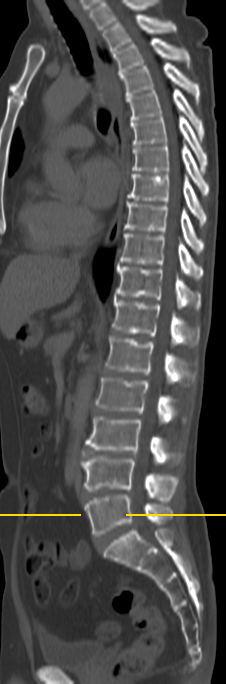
The yellow line on this side view shows where the following axial slice lies.
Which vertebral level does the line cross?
The line crosses the L5 vertebral body.
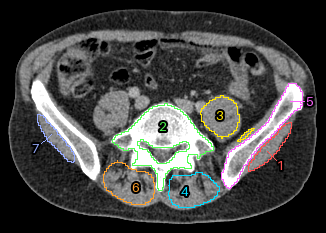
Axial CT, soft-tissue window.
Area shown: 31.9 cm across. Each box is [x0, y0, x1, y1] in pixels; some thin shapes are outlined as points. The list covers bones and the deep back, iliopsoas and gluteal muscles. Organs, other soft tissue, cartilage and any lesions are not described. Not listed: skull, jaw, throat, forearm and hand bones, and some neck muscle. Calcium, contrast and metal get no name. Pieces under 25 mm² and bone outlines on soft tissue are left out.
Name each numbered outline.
1: left gluteus medius
2: L5 vertebra
3: left psoas and iliacus
4: left deep back muscles
5: left ilium
6: right deep back muscles
7: right gluteus medius
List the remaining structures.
Right ilium: outline 35,79 40,80 63,118 93,143 99,162 96,179 84,173 74,149 35,104 31,93
Right psoas: [94, 91, 128, 130]
Right iliacus: [61, 111, 82, 128]